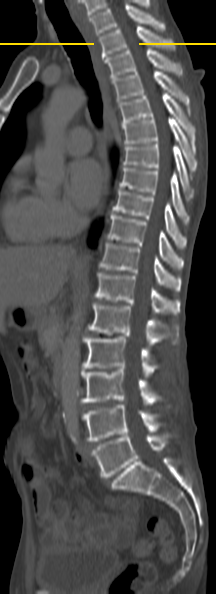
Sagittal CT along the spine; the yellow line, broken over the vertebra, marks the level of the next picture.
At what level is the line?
The slice is at T2.
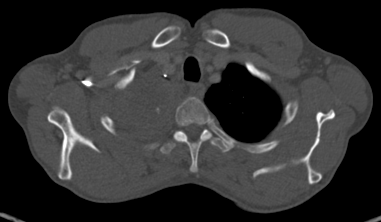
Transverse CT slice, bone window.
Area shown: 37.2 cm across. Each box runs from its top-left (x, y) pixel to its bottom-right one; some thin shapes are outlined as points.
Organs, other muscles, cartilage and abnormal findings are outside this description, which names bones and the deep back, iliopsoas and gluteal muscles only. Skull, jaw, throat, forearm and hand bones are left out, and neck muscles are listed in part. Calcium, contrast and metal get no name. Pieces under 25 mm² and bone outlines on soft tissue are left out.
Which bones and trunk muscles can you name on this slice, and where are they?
On this slice:
T2 vertebra: (175, 98) to (210, 124) and (174, 136) to (205, 172)
Part of T3: (200, 130) to (228, 150) and (161, 144) to (174, 152) and (174, 131) to (187, 138)
Left 1st rib: (246, 64) to (270, 81)
Left 2nd rib: (283, 102) to (297, 126)
Left 3rd rib: outline (212, 119) (217, 128) (240, 144) (257, 145) (274, 141) (277, 143) (262, 152) (251, 152) (236, 144) (230, 147) (211, 130) (209, 124)
Right 1st rib: (115, 68) to (134, 89)
Right 2nd rib: (101, 116) to (114, 133)
Left clavicle: (205, 29) to (229, 48)
Right clavicle: (151, 26) to (179, 48)
Left scapula: outline (329, 110) (334, 112) (334, 117) (321, 126) (319, 142) (310, 158) (311, 166) (321, 174) (321, 178) (309, 183) (306, 167) (302, 163) (291, 166) (289, 163) (292, 158) (303, 156) (312, 144) (317, 128) (317, 112) and (254, 163) to (287, 176)
Right scapula: outline (55, 106) (69, 114) (77, 130) (91, 138) (96, 149) (81, 144) (72, 149) (69, 179) (58, 176) (62, 132) (47, 119)
Left deep back muscles: (200, 145) to (228, 169)
Right deep back muscles: (158, 144) to (190, 167)